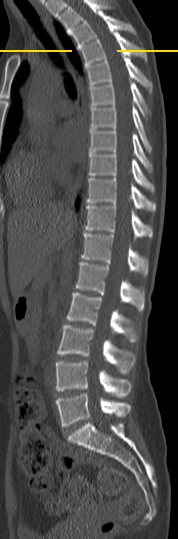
Sagittal CT along the spine; the yellow line, broken over the vertebra, marks the level of the next picture.
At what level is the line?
The slice is at T4.
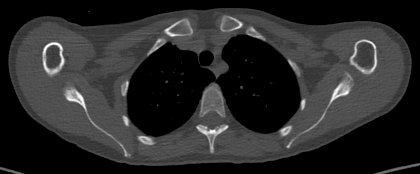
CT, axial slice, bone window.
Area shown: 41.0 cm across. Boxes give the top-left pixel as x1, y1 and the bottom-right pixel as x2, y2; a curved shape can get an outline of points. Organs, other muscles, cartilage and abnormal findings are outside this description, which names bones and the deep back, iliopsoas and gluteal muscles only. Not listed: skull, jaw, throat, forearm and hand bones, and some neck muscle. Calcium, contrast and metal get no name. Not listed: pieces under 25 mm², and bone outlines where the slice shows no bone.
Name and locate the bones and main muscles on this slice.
T4 vertebra: x1=199 y1=87 x2=224 y2=117 and x1=197 y1=126 x2=227 y2=152. The left 1st rib is at x1=246 y1=27 x2=264 y2=40. Left 2nd rib: x1=288 y1=59 x2=299 y2=75. Left 3rd rib at x1=302 y1=99 x2=304 y2=109. Left 4th rib: x1=280 y1=126 x2=292 y2=135. Right 1st rib at x1=148 y1=38 x2=165 y2=54. The right 2nd rib is at x1=122 y1=81 x2=127 y2=95. The right 3rd rib is at x1=122 y1=115 x2=127 y2=126. Right 4th rib at x1=137 y1=136 x2=155 y2=145. Left clavicle: x1=220 y1=16 x2=244 y2=31. Right clavicle at x1=163 y1=19 x2=192 y2=36. The left humerus is at x1=349 y1=39 x2=377 y2=76. Right humerus: x1=42 y1=41 x2=64 y2=78. Left scapula: outline 345,72 353,82 350,91 336,99 322,119 311,129 297,136 288,147 288,143 297,134 308,129 319,119. The right scapula is at outline 70,82 82,95 90,118 122,144 128,155 124,154 115,140 89,120 79,104 67,100 63,89. Left deep back muscles at x1=217 y1=132 x2=242 y2=149. Right deep back muscles: x1=179 y1=132 x2=207 y2=149.